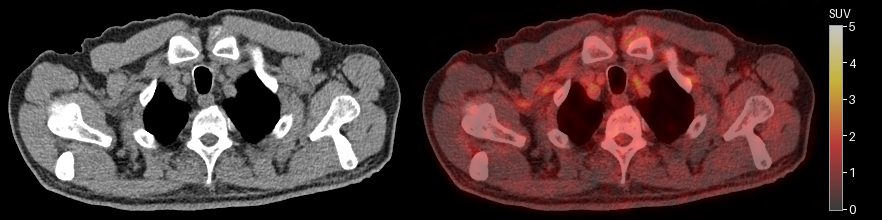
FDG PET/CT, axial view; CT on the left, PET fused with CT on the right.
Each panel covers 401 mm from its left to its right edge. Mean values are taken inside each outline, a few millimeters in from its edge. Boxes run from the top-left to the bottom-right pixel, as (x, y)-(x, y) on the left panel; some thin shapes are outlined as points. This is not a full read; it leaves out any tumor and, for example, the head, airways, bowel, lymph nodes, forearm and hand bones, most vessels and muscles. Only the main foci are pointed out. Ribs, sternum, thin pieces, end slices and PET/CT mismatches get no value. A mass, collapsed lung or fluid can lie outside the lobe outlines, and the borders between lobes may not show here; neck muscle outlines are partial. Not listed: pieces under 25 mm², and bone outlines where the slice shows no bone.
Level of the thoracic inlet.
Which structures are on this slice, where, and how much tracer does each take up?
The left upper lobe is at (226, 73)-(277, 140), SUVmean about 0.4. The right upper lobe is at (144, 86)-(186, 140), SUVmean about 0.5. The left thyroid lobe is at (211, 62)-(219, 71). The right thyroid lobe is at (185, 73)-(189, 80). Left deep back muscles (217, 152)-(245, 180): SUVmean about 1.0. The right deep back muscles are at (174, 152)-(205, 180), SUVmean about 0.8. Left clavicle (213, 34)-(239, 59): SUVmean about 1.4. Right clavicle (164, 35)-(197, 63): SUVmean about 1.3. The right humerus is at (48, 100)-(71, 126). The left scapula is at (309, 94)-(359, 169), SUVmean about 1.0. The right scapula is at (49, 103)-(110, 145) and (55, 151)-(73, 179), SUVmean about 1.0. The vertebra is at outline (209, 107) (216, 107) (222, 115) (226, 137) (233, 143) (217, 155) (207, 182) (209, 170) (206, 161) (186, 144) (192, 139) (195, 116), SUVmean about 1.7. Right ribs: (140, 83)-(154, 105) and (135, 130)-(154, 146). Left ribs: (257, 66)-(276, 92) and (272, 116)-(291, 137).